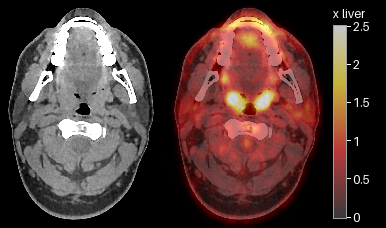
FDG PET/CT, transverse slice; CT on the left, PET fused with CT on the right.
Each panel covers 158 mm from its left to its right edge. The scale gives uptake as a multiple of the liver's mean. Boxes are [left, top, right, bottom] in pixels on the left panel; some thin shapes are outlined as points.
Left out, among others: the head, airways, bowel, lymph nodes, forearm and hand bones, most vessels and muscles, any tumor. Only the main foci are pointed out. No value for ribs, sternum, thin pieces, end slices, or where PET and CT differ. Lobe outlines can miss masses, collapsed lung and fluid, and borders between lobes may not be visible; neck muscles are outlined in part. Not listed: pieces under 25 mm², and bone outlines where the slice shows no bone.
Level of the upper cervical spine.
Anatomy and uptake:
- Cervical vertebra: [59, 120, 105, 140]; about 0.9 x liver
A focus of increased uptake lies at the level of the upper neck, near the midline, in front of the spine, at [60, 91, 81, 112]; peak above the display maximum of 2.5 x liver. Focal uptake at the level of the upper neck, left of the midline, in front of the spine, at [87, 89, 108, 110]: peak above the display maximum of 2.5 x liver. Focal uptake at the level of the upper neck, over 4 cm in front of the spine, near the midline, at [61, 18, 107, 35]: up to 2.1 x liver.